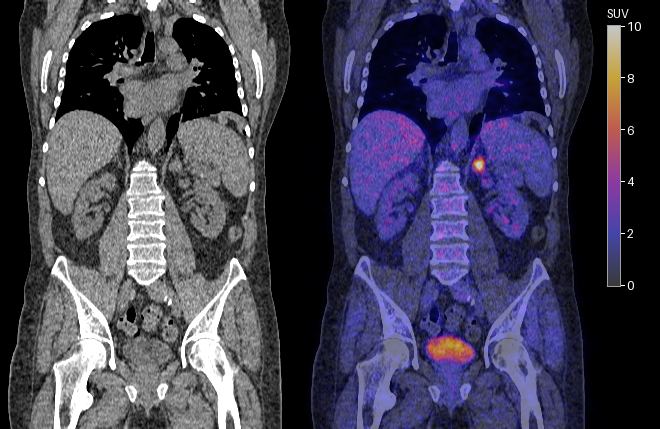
FDG PET/CT, coronal view; left: CT; right: fused PET/CT.
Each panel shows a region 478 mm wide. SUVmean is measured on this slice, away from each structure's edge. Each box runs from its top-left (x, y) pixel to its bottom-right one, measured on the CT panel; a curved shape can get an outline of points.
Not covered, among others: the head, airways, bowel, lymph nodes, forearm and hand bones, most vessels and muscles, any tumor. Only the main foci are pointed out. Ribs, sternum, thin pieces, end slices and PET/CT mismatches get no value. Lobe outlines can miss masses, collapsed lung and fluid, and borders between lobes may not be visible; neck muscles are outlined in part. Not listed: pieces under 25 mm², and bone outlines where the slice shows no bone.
The plane lies in the middle of the trunk.
Left adrenal gland (168, 157) to (181, 173): no mean, as the focus overlaps it. Right adrenal gland at (112, 154) to (121, 168). Urinary bladder (123, 339) to (171, 364): peak SUV 8.3 in this picture. Left kidney, (190, 180) to (225, 237) and (179, 180) to (188, 186), SUVmean 2.2. Right kidney (72, 172) to (114, 237): SUVmean 2.3. The liver is at (46, 111) to (121, 214), SUVmean 2.6 away from the focus. Left lower lobe: (166, 116) to (177, 145) and (229, 111) to (241, 115) and (211, 111) to (218, 113). Right lower lobe outline (79, 82) (95, 82) (102, 86) (115, 88) (122, 97) (123, 115) (130, 120) (139, 120) (142, 127) (141, 132) (132, 142) (130, 149) (120, 129) (97, 111) (76, 108) (75, 110) (65, 111) (55, 121) (60, 101) (62, 100) (63, 88) (68, 84) (78, 84): SUVmean 0.7. Right middle lobe at outline (100, 75) (103, 75) (103, 76) (105, 79) (105, 80) (107, 82) (108, 82) (109, 85) (102, 85) (102, 84) (101, 83) (96, 83) (96, 82) (95, 81) (79, 81) (78, 82) (78, 83) (68, 83) (67, 84) (67, 85) (65, 85) (65, 82) (74, 82) (75, 81) (81, 81) (82, 80) (82, 79) (90, 79) (91, 78) (91, 77) (99, 77) (100, 76). Left upper lobe (173, 19) to (240, 111): SUVmean 0.7. Right upper lobe, (65, 15) to (141, 81), SUVmean 0.5. Pancreas (194, 169) to (219, 184): SUVmean 2.1. The spleen is at (177, 120) to (249, 196), SUVmean 2.1. Left atrium (126, 82) to (170, 111): SUVmean 2.1. Aorta, (146, 118) to (165, 153) and (159, 39) to (176, 51), SUVmean 2.0. The left iliac vein is at (147, 279) to (180, 317), SUVmean 1.8. Right iliac vein (117, 279) to (131, 310): SUVmean 1.6. Pulmonary artery, (167, 54) to (184, 70) and (112, 67) to (139, 78), SUVmean 2.0. Left gluteus medius (232, 281) to (257, 349): SUVmean 1.5. The right gluteus medius is at (36, 281) to (62, 361), SUVmean 1.3. Left gluteus minimus, (220, 296) to (238, 353), SUVmean 1.8. The right gluteus minimus is at (57, 290) to (78, 353), SUVmean 1.1. Left iliopsoas, outline (167, 193) (188, 238) (194, 278) (213, 279) (224, 268) (227, 268) (228, 272) (221, 289) (191, 319) (186, 316) (175, 285) (168, 273) (168, 234) (165, 228) (167, 212) (164, 207) (164, 199), SUVmean 1.0. Right iliopsoas (69, 197) to (127, 316): SUVmean 1.0. Left ilium and acetabulum, outline (232, 259) (237, 260) (245, 278) (231, 288) (223, 302) (221, 316) (216, 328) (219, 340) (216, 344) (201, 340) (191, 349) (189, 347) (185, 354) (186, 364) (183, 366) (181, 347) (187, 328) (201, 309) (206, 306) (206, 303) (224, 286), SUVmean 1.5. Left inferior pubic (ischiopubic) ramus, (156, 382) to (167, 400), SUVmean 1.8. Right ilium and acetabulum, outline (60, 255) (66, 260) (73, 284) (88, 296) (106, 320) (106, 325) (111, 335) (114, 368) (110, 368) (109, 358) (106, 355) (105, 357) (98, 346) (92, 342) (81, 342) (81, 339) (77, 338) (77, 335) (81, 334) (79, 332) (77, 305) (62, 281) (54, 274) (51, 274) (52, 266), SUVmean 1.6. The right inferior pubic (ischiopubic) ramus is at (126, 386) to (136, 402), SUVmean 1.3. The left clavicle is at (189, 0) to (195, 3). Right clavicle: (107, 0) to (114, 3). The left femur is at (189, 337) to (239, 428), SUVmean 1.0. The right femur is at (53, 337) to (105, 428), SUVmean 1.1. Left scapula (252, 51) to (261, 96): SUVmean 1.2. The right scapula is at (41, 51) to (50, 91), SUVmean 1.3. Vertebrae (parts of 7 levels) (146, 0) to (159, 8) and (133, 161) to (153, 169) and (126, 172) to (159, 194) and (128, 197) to (163, 216) and (128, 219) to (164, 239) and (128, 244) to (164, 263) and (128, 270) to (163, 284): SUVmean 2.4. Right ribs: (100, 13) to (112, 18) and (81, 22) to (89, 29) and (69, 39) to (73, 48) and (63, 52) to (67, 61) and (60, 67) to (64, 76) and (58, 81) to (62, 91) and (54, 97) to (59, 108) and (49, 118) to (53, 128) and (43, 142) to (47, 151) and (39, 176) to (43, 184). The left ribs are at (193, 15) to (205, 21) and (215, 28) to (222, 35) and (229, 45) to (233, 53) and (232, 58) to (236, 66) and (236, 71) to (239, 81) and (237, 88) to (242, 98) and (242, 105) to (246, 115) and (246, 126) to (249, 136) and (250, 148) to (252, 156) and (250, 182) to (253, 190).
Increased uptake in or close to the left kidney lies at (201, 219) to (203, 222); peak SUV 4.3 in this picture.
There is a focus of increased uptake over the left adrenal gland (peak above SUV 10, the top of the scale), at (168, 157) to (181, 173). Focal uptake over the liver, at (101, 159) to (104, 160): peak SUV 4.6 in this picture.